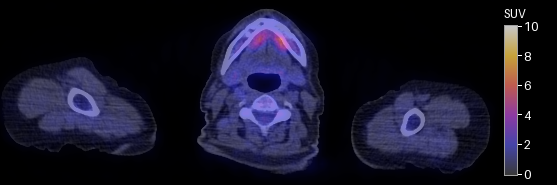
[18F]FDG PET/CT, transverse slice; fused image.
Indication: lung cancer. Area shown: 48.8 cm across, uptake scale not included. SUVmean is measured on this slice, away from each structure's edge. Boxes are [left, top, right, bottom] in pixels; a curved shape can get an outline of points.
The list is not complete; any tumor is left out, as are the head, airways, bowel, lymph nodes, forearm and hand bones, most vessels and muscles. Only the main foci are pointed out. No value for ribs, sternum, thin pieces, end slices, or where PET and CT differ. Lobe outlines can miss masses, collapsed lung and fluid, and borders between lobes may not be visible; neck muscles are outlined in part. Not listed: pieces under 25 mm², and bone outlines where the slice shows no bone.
Level of the middle cervical spine.
| Structure | Location | Uptake |
|---|---|---|
| left humerus | [401, 108, 425, 135] | SUVmean 1.5 |
| right humerus | [67, 88, 98, 115] | SUVmean 1.4 |
| cervical vertebra | [240, 95, 277, 122] and [284, 101, 291, 106] and [260, 110, 290, 133] | SUVmean 2.4 |
Focal uptake at the level of the middle of the neck, over 4 cm in front of the spine, near the midline, at [250, 30, 290, 50]: peak SUV 5.7 in this picture.